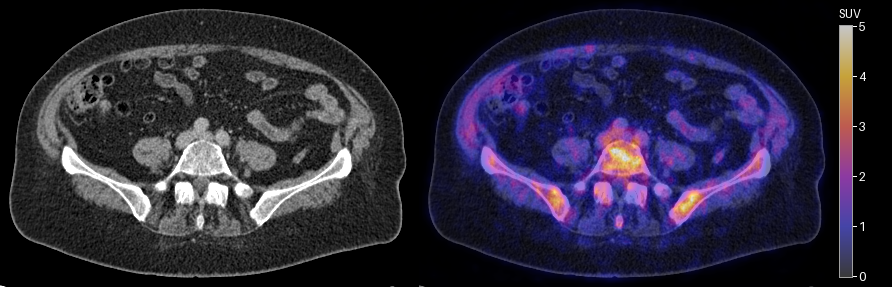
FDG PET/CT, transverse slice; CT on the left, PET fused with CT on the right.
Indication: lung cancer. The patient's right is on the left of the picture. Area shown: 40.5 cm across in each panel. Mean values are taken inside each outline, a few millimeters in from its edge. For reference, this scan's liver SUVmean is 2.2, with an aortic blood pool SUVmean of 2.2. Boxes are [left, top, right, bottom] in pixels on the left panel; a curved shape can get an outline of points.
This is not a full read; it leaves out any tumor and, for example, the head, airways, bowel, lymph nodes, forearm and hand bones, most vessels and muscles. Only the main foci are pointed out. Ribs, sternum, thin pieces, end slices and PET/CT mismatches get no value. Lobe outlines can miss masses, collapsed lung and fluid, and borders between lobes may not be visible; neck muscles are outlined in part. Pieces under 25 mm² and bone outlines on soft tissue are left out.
Lower abdomen, at the iliac crests.
The left common iliac artery is at [216, 129, 230, 145]. Right common iliac artery: [193, 117, 207, 131]. Left common iliac vein: [194, 131, 222, 145]. The right common iliac vein is at [174, 131, 193, 148]. The left deep back muscles are at [208, 208, 249, 236], SUVmean 0.7. Right deep back muscles [153, 199, 195, 235]: SUVmean 0.9. The left gluteus medius is at [276, 179, 341, 215], SUVmean 0.9. The right gluteus medius is at [69, 174, 127, 211], SUVmean 1.1. Left psoas [236, 140, 273, 168]: SUVmean 1.4. Left iliopsoas at [273, 180, 293, 187]. Right psoas, [136, 137, 170, 167], SUVmean 1.2. Right iliacus: [103, 169, 127, 181]. The left ilium is at outline 344,147 351,153 348,174 295,193 260,226 250,217 250,211 266,191 294,187 320,175, SUVmean 2.8. Right ilium outline 65,145 83,164 100,175 139,188 150,204 147,217 138,220 125,199 107,184 88,175 68,172 62,164: SUVmean 2.6. Sacrum at [234, 182, 253, 197] and [212, 185, 228, 195] and [175, 184, 191, 192] and [155, 181, 167, 190] and [197, 214, 203, 221]. Vertebra, [169, 141, 229, 177] and [207, 190, 219, 203] and [181, 191, 191, 203], SUVmean 3.5.